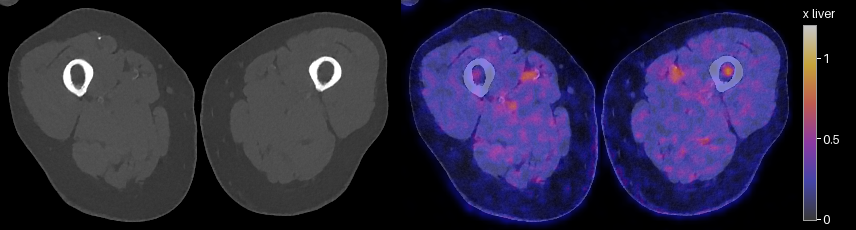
PET/CT with FDG, axial view (bone window); left: CT; right: fused PET/CT.
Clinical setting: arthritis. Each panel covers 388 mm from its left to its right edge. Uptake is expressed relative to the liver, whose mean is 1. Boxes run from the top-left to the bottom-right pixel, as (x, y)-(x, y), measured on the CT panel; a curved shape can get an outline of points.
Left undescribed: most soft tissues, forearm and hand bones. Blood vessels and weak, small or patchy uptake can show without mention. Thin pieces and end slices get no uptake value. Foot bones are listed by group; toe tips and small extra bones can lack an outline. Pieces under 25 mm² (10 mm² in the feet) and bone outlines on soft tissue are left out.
The slice passes through the thighs.
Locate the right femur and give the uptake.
At (62, 57)-(93, 96); mean uptake 0.3 times the liver's.
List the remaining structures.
Left femur: (308, 54)-(342, 91); mean uptake 0.3 times the liver's